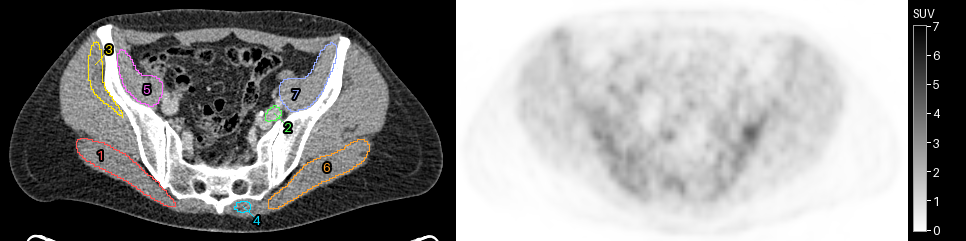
[18F]FDG PET/CT, axial view; CT on the left, PET in inverted gray scale on the right.
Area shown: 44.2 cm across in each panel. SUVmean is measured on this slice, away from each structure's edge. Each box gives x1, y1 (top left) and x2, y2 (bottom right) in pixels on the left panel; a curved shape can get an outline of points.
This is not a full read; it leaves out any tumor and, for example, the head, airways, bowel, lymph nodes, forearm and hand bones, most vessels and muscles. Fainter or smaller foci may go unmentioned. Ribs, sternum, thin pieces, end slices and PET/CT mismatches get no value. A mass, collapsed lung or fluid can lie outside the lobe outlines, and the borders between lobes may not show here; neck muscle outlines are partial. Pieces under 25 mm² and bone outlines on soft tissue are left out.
Pelvic level.
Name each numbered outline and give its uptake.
1: right gluteus maximus, SUVmean about 0.8
2: left iliac vein
3: right gluteus minimus, SUVmean about 1.1
4: left deep back muscles
5: right iliopsoas, SUVmean about 1.4
6: left gluteus maximus, SUVmean about 0.9
7: left iliopsoas, SUVmean about 1.1
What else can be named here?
Left iliac artery: x1=276 y1=96 x2=282 y2=106
Right iliac artery: x1=162 y1=90 x2=169 y2=101
Right iliac vein: x1=162 y1=99 x2=178 y2=114
Right deep back muscles: x1=185 y1=198 x2=213 y2=209
Left gluteus medius: outline 364,61 372,65 383,85 381,120 369,131 345,135 313,154 305,155 308,142 317,130 353,97; SUVmean about 1.2
Right gluteus medius: x1=60 y1=53 x2=135 y2=149; SUVmean about 1.2
Left gluteus minimus: outline 348,50 353,50 363,61 356,76 355,91 343,108 330,117 324,117 339,95; SUVmean about 1.2
Left ilium: outline 340,38 349,39 349,46 343,59 338,95 313,122 295,166 273,185 273,145 279,134 277,127 288,116 310,107 322,94 336,63; SUVmean about 2.4
Right ilium: outline 103,25 110,25 116,71 122,88 164,122 162,183 143,163 133,124 106,89 105,52 97,35 97,30; SUVmean about 2.2
Sacrum: x1=165 y1=127 x2=278 y2=212; SUVmean about 2.1